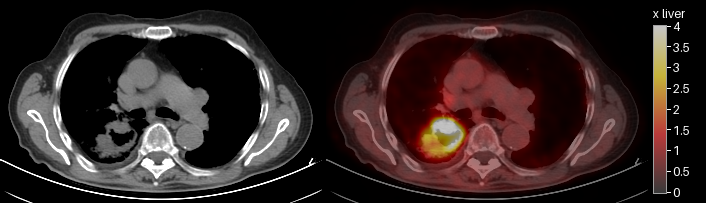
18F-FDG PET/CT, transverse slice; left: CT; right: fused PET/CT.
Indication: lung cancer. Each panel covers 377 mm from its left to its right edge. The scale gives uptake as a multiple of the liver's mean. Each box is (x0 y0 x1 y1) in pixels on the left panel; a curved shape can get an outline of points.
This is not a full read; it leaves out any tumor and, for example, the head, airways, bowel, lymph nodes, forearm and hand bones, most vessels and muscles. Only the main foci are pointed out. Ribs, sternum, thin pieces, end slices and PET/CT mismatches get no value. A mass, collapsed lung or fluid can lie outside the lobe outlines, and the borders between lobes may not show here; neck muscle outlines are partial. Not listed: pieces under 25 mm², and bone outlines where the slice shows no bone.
The slice passes through the chest.
Left lower lobe, (185 131 238 168), mean uptake 0.4 times the liver's. The right lower lobe is at outline 79,144 89,145 95,154 105,161 119,161 129,155 127,159 119,164 99,164 85,155 and (137 120 145 129). Left upper lobe, (161 35 260 148), mean uptake 0.2 times the liver's. Right upper lobe (61 37 146 144): mean uptake 0.4 times the liver's. The aorta is at (129 58 156 87) and (176 124 202 150), mean uptake 0.8 times the liver's. Pulmonary artery, outline 166,75 178,79 193,96 206,116 204,125 199,126 189,121 164,96 149,103 125,105 128,99 142,96 156,88, mean uptake 0.7 times the liver's. Left deep back muscles, (162 169 189 182), mean uptake 0.5 times the liver's. The right deep back muscles are at (125 168 151 182), mean uptake 0.7 times the liver's. Left scapula at outline 283,119 288,120 288,124 285,128 276,135 265,149 254,155 245,163 252,153 261,150 274,137 278,124. Right scapula at outline 29,110 34,110 40,115 46,127 49,140 56,148 64,151 68,162 51,146 47,140 43,125 28,114. Sternum at (144 26 171 38). The vertebrae (parts of two levels) are at (141 124 174 153) and (143 158 152 163) and (163 159 171 163) and (141 162 173 177). Right ribs: (56 53 74 88) and (54 107 60 126) and (60 133 70 148) and (119 153 141 172) and (77 155 95 171). Left ribs at (228 41 247 55) and (259 69 268 89) and (259 104 267 123) and (238 134 256 160) and outline 175,150 177,150 179,159 187,166 201,171 215,172 210,175 195,175 191,173 175,161 173,158.
Increased uptake in the chest, right of the midline, next to the right lower lobe and the right upper lobe covers (91 114 141 160) (peak above 4 times the liver's mean, the top of the scale). There is a focus of increased uptake in the chest, right of the midline, next to the pulmonary artery (peak uptake 1.5 times the liver's mean), at (120 97 124 102).